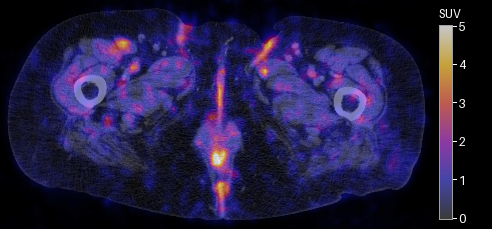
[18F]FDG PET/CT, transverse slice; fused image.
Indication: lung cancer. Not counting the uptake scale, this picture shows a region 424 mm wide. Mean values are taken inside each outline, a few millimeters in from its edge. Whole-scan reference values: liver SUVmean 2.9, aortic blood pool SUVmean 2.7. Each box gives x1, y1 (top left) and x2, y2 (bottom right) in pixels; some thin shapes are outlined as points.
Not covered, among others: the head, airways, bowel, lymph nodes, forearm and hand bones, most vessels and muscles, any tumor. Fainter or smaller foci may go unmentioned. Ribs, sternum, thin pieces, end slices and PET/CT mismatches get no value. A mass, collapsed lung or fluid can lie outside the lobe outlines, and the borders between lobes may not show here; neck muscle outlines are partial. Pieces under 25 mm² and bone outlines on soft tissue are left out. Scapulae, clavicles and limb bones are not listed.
Upper thighs.
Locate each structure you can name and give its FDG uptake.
Outlined structures:
Left gluteus maximus: x1=311 y1=133 x2=373 y2=169; mean SUV 0.7
Right gluteus maximus: x1=70 y1=124 x2=136 y2=165; mean SUV 0.7
A focus of increased uptake lies in the region below the hip bones, near the midline, at x1=213 y1=153 x2=224 y2=164; peak above the display maximum of SUV 5.